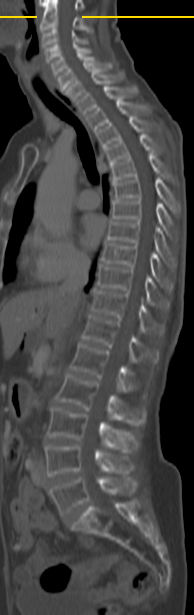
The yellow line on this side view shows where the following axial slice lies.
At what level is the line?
The line crosses the C2 vertebral body.
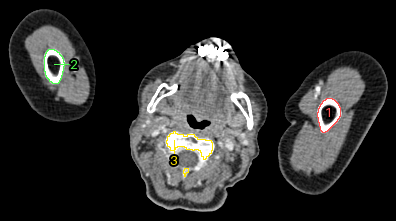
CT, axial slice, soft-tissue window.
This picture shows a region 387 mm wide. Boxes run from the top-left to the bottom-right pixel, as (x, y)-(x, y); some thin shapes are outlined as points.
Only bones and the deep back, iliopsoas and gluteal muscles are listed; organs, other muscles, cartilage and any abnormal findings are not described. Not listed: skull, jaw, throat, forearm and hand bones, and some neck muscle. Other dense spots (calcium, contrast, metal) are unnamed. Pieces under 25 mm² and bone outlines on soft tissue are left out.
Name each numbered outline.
1: left humerus
2: right humerus
3: C2 vertebra